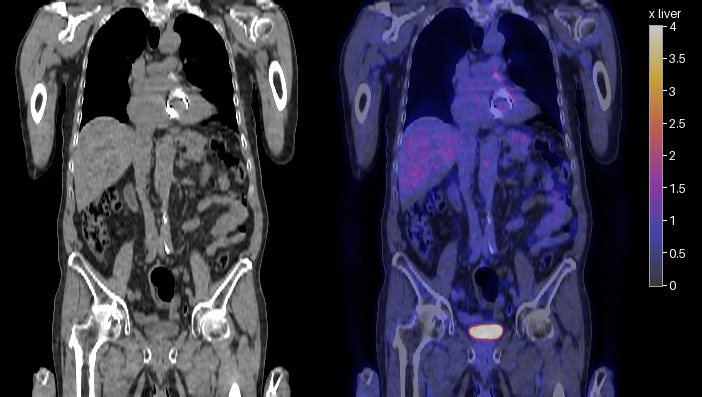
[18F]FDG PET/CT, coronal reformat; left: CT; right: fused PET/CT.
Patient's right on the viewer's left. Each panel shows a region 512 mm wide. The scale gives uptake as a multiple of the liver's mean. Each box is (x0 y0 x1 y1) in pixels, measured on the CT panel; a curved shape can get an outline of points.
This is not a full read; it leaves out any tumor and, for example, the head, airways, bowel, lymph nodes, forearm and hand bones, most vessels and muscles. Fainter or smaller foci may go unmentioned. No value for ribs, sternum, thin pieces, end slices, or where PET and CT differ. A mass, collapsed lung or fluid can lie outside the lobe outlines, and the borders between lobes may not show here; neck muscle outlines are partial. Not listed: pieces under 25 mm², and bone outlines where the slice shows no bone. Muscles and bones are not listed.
The plane lies in the middle of the trunk.
| Structure | Location | Uptake |
|---|---|---|
| left adrenal gland | (179 153 186 168) | - |
| urinary bladder | (145 322 178 337) | peak above 4 times the liver's mean, the top of the scale |
| liver | (73 116 137 212) | here 1.0 times the whole liver's mean |
| left lower lobe | (222 122 237 130) | - |
| right lower lobe | (95 113 127 121) and (81 116 93 124) | - |
| right middle lobe | (83 78 129 115) | mean uptake 0.4 times the liver's |
| left upper lobe | (174 16 236 124) | mean uptake 0.2 times the liver's |
| right upper lobe | (86 9 148 87) | mean uptake 0.2 times the liver's |
| pancreas | (189 150 205 162) | mean uptake 0.6 times the liver's |
| stomach | (180 131 205 152) | mean uptake 1.0 times the liver's |
| myocardium | outline 186,88 196,88 211,106 210,115 204,118 203,121 197,121 196,124 180,124 179,121 175,121 175,119 192,119 193,116 199,116 202,112 203,106 192,93 187,93 | mean uptake 0.5 times the liver's |
| left atrium | (142 78 182 115) | mean uptake 0.9 times the liver's |
| right atrium | (127 94 159 124) | mean uptake 0.8 times the liver's |
| left ventricle | (174 91 202 118) | mean uptake 0.9 times the liver's |
| aorta | (157 134 174 208) and (160 31 179 52) and (161 219 169 237) | mean uptake 0.8 times the liver's |
| left common iliac artery | (164 238 172 252) | - |
| left iliac artery | (185 288 191 296) | - |
| right iliac artery | (145 247 156 262) and (127 291 131 293) | - |
| left common iliac vein | (155 241 164 255) | - |
| left external iliac vein | (189 294 195 305) | - |
| right common iliac vein | (145 241 154 249) | - |
| right iliac vein | (127 294 134 299) | - |
| inferior vena cava | (133 122 157 237) | mean uptake 0.8 times the liver's |
| portal and splenic vein | (185 153 188 158) | - |
| pulmonary artery | (146 56 175 74) | mean uptake 0.9 times the liver's |